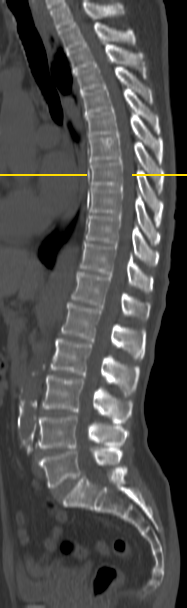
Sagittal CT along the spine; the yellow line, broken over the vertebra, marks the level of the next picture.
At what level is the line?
The line runs through the body of T8.
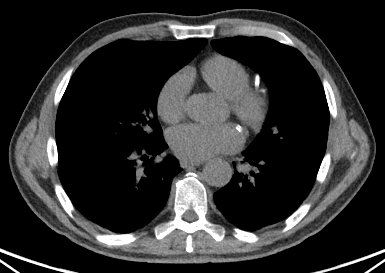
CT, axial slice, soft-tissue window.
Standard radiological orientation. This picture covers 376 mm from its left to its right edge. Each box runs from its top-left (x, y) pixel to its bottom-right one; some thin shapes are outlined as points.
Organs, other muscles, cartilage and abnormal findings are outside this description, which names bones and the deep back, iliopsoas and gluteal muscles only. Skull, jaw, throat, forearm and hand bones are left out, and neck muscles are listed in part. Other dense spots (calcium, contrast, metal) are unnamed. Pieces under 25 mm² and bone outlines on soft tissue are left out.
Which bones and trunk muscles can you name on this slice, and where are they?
The part of T7 is at (187, 235) to (192, 251). T8 vertebra: (155, 177) to (224, 240). The left 4th rib is at (282, 36) to (293, 46). Left 5th rib: (325, 83) to (336, 117). Left 6th rib at (317, 157) to (328, 182). Left 7th rib: (283, 207) to (307, 231). Left 8th rib: (233, 229) to (257, 241). The right 5th rib is at (54, 73) to (69, 105). Right 6th rib: (48, 140) to (57, 166). Right 7th rib at (56, 187) to (72, 217). The right 8th rib is at (98, 234) to (135, 244). The sternum is at (172, 25) to (214, 38). Left deep back muscles: (194, 233) to (234, 251). Right deep back muscles: (145, 231) to (184, 251).